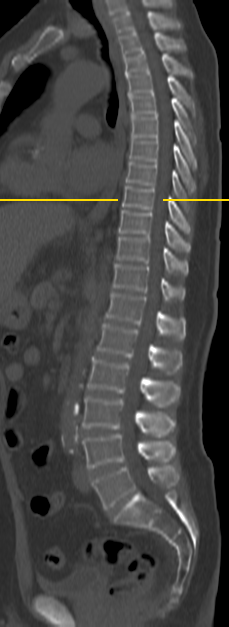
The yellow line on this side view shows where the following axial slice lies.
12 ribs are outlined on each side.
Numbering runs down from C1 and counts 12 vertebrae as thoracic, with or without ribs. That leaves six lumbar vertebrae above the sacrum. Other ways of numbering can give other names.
Level: T9.
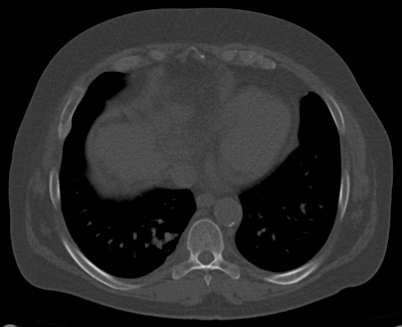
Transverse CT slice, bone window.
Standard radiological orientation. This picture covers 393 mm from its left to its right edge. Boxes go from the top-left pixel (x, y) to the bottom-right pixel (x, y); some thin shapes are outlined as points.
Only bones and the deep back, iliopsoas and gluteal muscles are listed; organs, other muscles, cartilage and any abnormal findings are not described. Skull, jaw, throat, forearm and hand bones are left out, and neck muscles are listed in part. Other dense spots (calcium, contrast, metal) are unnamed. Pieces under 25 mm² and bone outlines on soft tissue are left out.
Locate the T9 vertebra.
At (173, 219) to (238, 279).
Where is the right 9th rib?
Outline (64, 239) (97, 269) (120, 283) (140, 286) (119, 289) (100, 282) (74, 260).
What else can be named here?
Right 7th rib: (57, 109) to (72, 138)
Right 8th rib: (50, 170) to (59, 208)
Left deep back muscles: (213, 273) to (260, 297)
Left 9th rib: (264, 263) to (317, 283)
Right deep back muscles: (153, 273) to (203, 300)
Left 8th rib: (339, 173) to (349, 220)
Part of T8: (204, 273) to (210, 283)
Left 7th rib: (325, 96) to (344, 134)